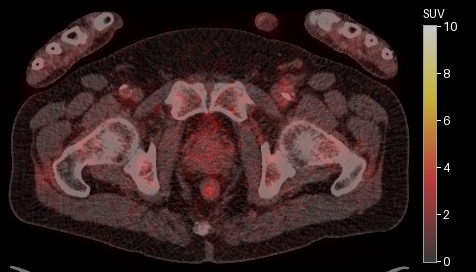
[18F]FDG PET/CT, transverse slice; fused image.
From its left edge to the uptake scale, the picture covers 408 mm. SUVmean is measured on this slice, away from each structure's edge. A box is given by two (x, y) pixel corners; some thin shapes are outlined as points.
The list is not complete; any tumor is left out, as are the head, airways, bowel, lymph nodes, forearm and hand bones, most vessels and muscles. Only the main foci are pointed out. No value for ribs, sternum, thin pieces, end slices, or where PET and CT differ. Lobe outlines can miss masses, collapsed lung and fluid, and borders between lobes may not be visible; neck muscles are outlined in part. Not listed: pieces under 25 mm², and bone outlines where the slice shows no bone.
Pelvic level.
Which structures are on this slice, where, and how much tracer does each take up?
Anatomy and uptake:
- Left femoral artery: (283, 86)-(294, 99)
- Right femoral artery: (120, 86)-(130, 97)
- Left femoral vein: (271, 86)-(282, 99)
- Right femoral vein: (129, 87)-(142, 100)
- Left gluteus maximus: (228, 184)-(378, 242); SUVmean 0.6
- Right gluteus maximus: (45, 192)-(185, 243); SUVmean 0.6
- Right gluteus medius: (37, 141)-(51, 166)
- Left iliopsoas: (297, 95)-(336, 129); SUVmean 0.8
- Right iliopsoas: (88, 95)-(119, 117); SUVmean 0.9
- Left acetabulum and ischium: (258, 143)-(294, 199); SUVmean 1.3
- Left pubic bone: (209, 83)-(251, 122); SUVmean 1.4
- Right pubic bone: (166, 81)-(205, 119); SUVmean 1.4
- Right ischium: (125, 144)-(159, 194); SUVmean 1.4
- Coccyx or lowest sacrum: (194, 223)-(210, 234)
- Left femur: (279, 119)-(365, 195); SUVmean 1.0
- Right femur: (53, 116)-(138, 196); SUVmean 0.9